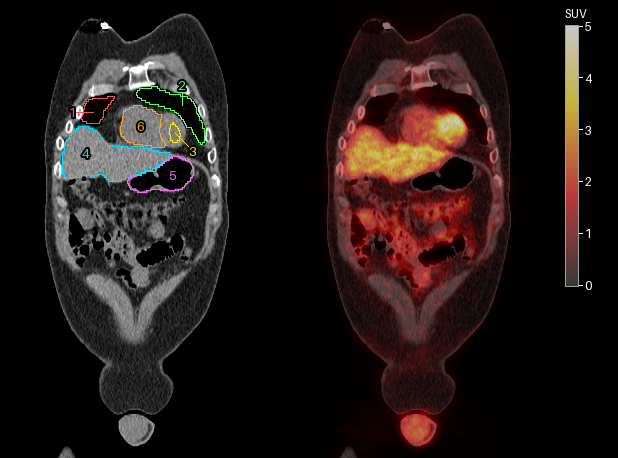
[18F]FDG PET/CT, coronal reformat; CT on the left, PET fused with CT on the right.
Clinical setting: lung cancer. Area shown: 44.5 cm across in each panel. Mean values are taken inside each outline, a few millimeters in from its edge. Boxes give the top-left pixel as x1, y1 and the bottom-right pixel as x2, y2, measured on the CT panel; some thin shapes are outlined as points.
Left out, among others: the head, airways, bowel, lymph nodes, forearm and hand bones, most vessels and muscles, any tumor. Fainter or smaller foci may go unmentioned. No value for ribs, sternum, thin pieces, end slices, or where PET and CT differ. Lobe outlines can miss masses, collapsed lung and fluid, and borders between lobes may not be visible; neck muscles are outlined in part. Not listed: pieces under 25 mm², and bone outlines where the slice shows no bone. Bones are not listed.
The plane lies in the front part of the trunk.
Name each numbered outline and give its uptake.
1: middle lobe of the right lung, mean SUV 0.3
2: upper lobe of the left lung, mean SUV 0.4
3: left ventricle
4: liver, mean SUV 2.9
5: stomach with its contents, mean SUV 0.1
6: right ventricle, mean SUV 2.1
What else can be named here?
Heart muscle: x1=160 y1=113 x2=185 y2=145; peak above the display maximum of SUV 5